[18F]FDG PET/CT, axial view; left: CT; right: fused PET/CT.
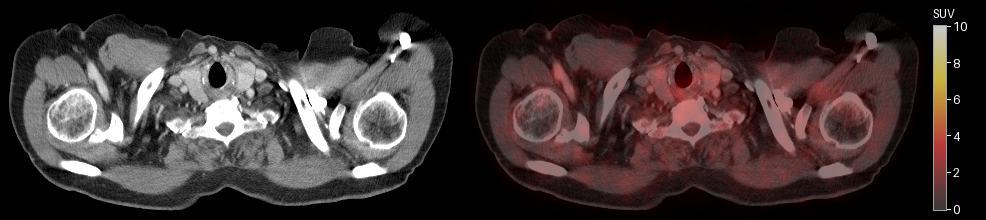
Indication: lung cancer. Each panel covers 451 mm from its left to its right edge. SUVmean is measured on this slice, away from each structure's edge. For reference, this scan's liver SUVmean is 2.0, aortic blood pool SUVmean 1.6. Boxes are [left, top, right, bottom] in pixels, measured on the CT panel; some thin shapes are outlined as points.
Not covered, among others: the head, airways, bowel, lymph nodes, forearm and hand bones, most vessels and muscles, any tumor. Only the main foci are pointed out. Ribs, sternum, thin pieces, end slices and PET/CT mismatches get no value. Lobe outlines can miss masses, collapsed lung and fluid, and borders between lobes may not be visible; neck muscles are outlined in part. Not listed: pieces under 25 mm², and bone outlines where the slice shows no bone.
Lower neck and top of the chest.
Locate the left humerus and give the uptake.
At [354, 92, 406, 149]; SUVmean 1.0.
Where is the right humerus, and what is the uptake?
At [47, 88, 96, 142]; SUVmean 0.8.
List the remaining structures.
Vertebrae (parts of two levels): [206, 98, 237, 114] and outline 230,108 236,108 244,121 260,119 265,127 244,130 226,144 209,135 184,137 187,128 202,127 207,116 225,115; SUVmean 1.5
Left clavicle: outline 289,80 295,81 299,92 304,93 310,113 329,144 327,153 311,139 300,116 301,110 286,84; SUVmean 1.3
Left rib: [267, 111, 277, 123]
Right clavicle: outline 158,68 163,69 163,75 136,121 141,85; SUVmean 0.9
Left scapula: [326, 108, 343, 142] and [353, 163, 384, 177]; SUVmean 1.2
Left thyroid lobe: [236, 64, 254, 91]; SUVmean 2.1, similar to the liver
Right deep back muscles: [189, 139, 220, 166]; SUVmean 1.3
Right scapula: [86, 114, 125, 143] and [61, 161, 99, 175]; SUVmean 1.1
Left deep back muscles: [234, 135, 262, 164]; SUVmean 1.2
Right thyroid lobe: [182, 69, 205, 100]; SUVmean 1.8, similar to the liver
Right rib: [167, 119, 186, 132]
There is a focus of increased uptake in the lower neck, near the midline (peak SUV 3.0 in this picture), at [212, 88, 217, 97].